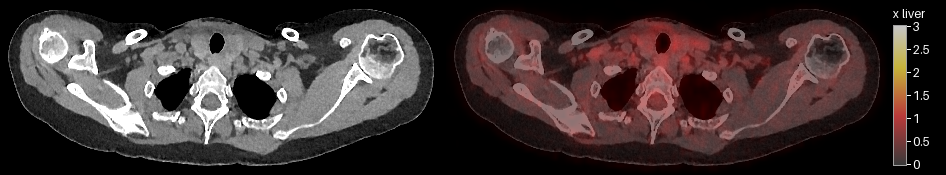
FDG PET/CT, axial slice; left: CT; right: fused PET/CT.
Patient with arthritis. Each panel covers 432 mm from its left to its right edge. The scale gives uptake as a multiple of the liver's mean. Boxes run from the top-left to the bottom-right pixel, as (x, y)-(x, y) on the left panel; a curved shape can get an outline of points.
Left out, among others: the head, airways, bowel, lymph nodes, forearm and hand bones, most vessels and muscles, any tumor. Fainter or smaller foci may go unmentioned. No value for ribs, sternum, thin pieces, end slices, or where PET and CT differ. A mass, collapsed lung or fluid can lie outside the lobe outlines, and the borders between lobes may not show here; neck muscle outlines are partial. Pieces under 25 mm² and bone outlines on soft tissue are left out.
The slice passes through the thoracic inlet.
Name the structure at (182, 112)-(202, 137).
Right deep back muscles, mean uptake 0.3 times the liver's.
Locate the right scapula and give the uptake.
Outline (87, 37) (94, 43) (93, 63) (97, 76) (128, 101) (128, 105) (120, 109) (120, 114) (124, 118) (136, 117) (146, 133) (126, 136) (113, 128) (91, 103) (69, 90) (72, 83) (94, 85) (88, 74) (66, 70) (67, 60) (72, 55) (86, 54) (83, 41); mean uptake 0.4 times the liver's.
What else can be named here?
Right thyroid lobe: (193, 34)-(212, 59); mean uptake 0.7 times the liver's
Right ribs: (158, 65)-(175, 75) and (145, 82)-(154, 97) and (190, 85)-(196, 93) and (154, 112)-(178, 120)
Right upper lobe: (152, 67)-(194, 113)
Left clavicle: (279, 28)-(297, 40)
Left deep back muscles: (214, 118)-(234, 138); mean uptake 0.4 times the liver's
Left thyroid lobe: (223, 34)-(240, 63)
Left humerus: (359, 34)-(403, 77); mean uptake 0.1 times the liver's
Left upper lobe: (232, 74)-(278, 120); mean uptake 0.3 times the liver's
Right humerus: (34, 24)-(71, 65); mean uptake 0.1 times the liver's
Vertebrae (parts of three levels): (198, 69)-(226, 86) and (196, 86)-(226, 102) and outline (193, 106) (200, 107) (209, 117) (214, 117) (218, 110) (223, 107) (228, 113) (219, 117) (212, 124) (211, 129) (207, 131) (203, 120) (193, 111) and (178, 117)-(188, 125) and (230, 118)-(241, 129); mean uptake 0.6 times the liver's
Right clavicle: (127, 28)-(149, 42)
Left scapula: outline (355, 63) (372, 77) (372, 82) (359, 82) (318, 125) (299, 129) (283, 140) (276, 137) (278, 132) (314, 124) (328, 114) (338, 102) (345, 77) and (342, 40)-(349, 45); mean uptake 0.4 times the liver's
Left ribs: (255, 72)-(270, 80) and (227, 87)-(231, 94) and (277, 89)-(285, 101) and (242, 115)-(281, 128)